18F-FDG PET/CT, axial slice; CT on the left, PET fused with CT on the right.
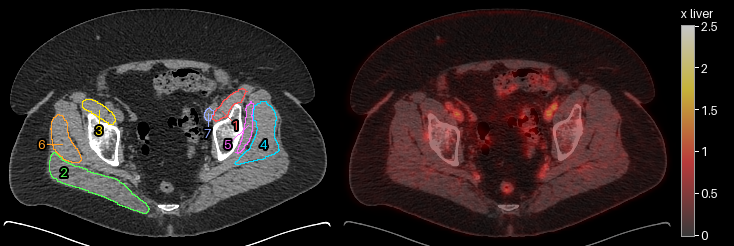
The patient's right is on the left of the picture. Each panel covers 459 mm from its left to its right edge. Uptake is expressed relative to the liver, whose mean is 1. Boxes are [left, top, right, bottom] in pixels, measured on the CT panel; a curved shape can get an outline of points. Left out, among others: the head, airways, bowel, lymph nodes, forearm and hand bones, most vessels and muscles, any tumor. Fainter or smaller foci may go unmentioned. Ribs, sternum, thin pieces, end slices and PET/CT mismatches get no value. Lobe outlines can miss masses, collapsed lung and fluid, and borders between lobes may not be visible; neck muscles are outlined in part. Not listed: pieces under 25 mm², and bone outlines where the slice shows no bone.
The slice passes through the pelvis.
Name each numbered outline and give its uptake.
1: left iliopsoas, mean uptake 0.3 times the liver's
2: right gluteus maximus, mean uptake 0.3 times the liver's
3: right iliopsoas, mean uptake 0.3 times the liver's
4: left gluteus medius, mean uptake 0.3 times the liver's
5: left gluteus minimus, mean uptake 0.3 times the liver's
6: right gluteus medius, mean uptake 0.3 times the liver's
7: left external iliac vein
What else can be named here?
Left external iliac artery: [210, 103, 217, 109]
Right external iliac or femoral artery: [106, 101, 113, 109]
Right external iliac or femoral vein: [114, 109, 123, 121]
Left gluteus maximus: outline 279,151 284,155 286,165 284,171 270,181 242,190 205,209 190,208 201,189; mean uptake 0.3 times the liver's
Right gluteus minimus: outline 73,117 77,118 97,158 86,154 73,137 71,133; mean uptake 0.3 times the liver's
Left ilium: [212, 104, 242, 160]; mean uptake 0.5 times the liver's
Right ilium and acetabulum: [87, 114, 118, 165]; mean uptake 0.4 times the liver's
Sacrum: [158, 205, 177, 211]